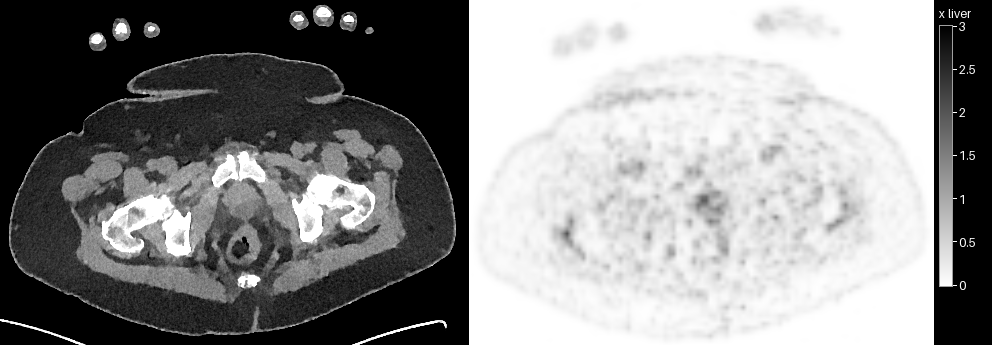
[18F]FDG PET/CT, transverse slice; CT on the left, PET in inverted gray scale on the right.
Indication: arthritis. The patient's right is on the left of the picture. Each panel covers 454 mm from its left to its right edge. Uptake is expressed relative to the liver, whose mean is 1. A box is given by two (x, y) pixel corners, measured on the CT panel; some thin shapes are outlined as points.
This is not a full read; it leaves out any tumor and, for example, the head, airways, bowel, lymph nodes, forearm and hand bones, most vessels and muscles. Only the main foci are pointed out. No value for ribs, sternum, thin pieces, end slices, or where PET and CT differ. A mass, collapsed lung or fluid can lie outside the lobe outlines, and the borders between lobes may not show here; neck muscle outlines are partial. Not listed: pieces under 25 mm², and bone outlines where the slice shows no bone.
The slice passes through the pelvis.
Outlined structures:
- Left femoral artery: (306, 142)-(316, 152)
- Right femoral artery: (147, 159)-(157, 169)
- Left femoral vein: (291, 142)-(305, 157)
- Right femoral vein: (158, 158)-(176, 172)
- Left gluteus maximus: outline (388, 216) (399, 222) (400, 233) (394, 243) (296, 289) (275, 290) (274, 281) (280, 271) (295, 259) (362, 241); mean uptake 0.3 times the liver's
- Right gluteus maximus: outline (87, 248) (94, 248) (121, 264) (183, 268) (200, 273) (219, 282) (225, 288) (226, 297) (212, 300) (170, 287) (115, 277) (87, 263) (84, 258); mean uptake 0.3 times the liver's
- Left iliopsoas: (321, 144)-(351, 175); mean uptake 0.3 times the liver's
- Right iliopsoas: (123, 168)-(148, 192); mean uptake 0.3 times the liver's
- Left acetabulum and ischium: (293, 196)-(323, 242); mean uptake 0.4 times the liver's
- Left pubic bone: (239, 152)-(264, 182); mean uptake 0.4 times the liver's
- Right ischium: (164, 213)-(189, 255); mean uptake 0.5 times the liver's
- Right pubic bone: (212, 155)-(237, 188); mean uptake 0.8 times the liver's
- Coccyx or lowest sacrum: (238, 275)-(258, 286)
- Left femur: (308, 175)-(375, 228); mean uptake 0.3 times the liver's
- Right femur: (101, 195)-(172, 252); mean uptake 0.3 times the liver's